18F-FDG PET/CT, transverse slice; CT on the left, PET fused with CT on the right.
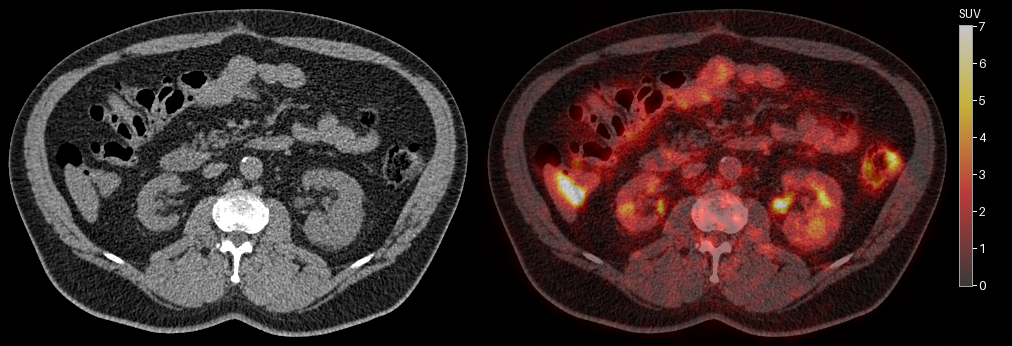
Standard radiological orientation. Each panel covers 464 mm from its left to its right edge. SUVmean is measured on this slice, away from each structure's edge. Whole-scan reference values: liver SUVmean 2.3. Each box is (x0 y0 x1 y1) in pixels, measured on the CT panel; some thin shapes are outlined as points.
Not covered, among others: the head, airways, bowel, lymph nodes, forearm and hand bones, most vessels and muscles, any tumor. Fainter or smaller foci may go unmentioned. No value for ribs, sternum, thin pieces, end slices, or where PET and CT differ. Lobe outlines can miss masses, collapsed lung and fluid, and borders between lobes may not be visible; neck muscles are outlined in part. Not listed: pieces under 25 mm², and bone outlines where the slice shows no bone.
The slice passes through the abdomen.
On this slice:
Left kidney: (302 168 364 246); mean SUV 2.7, above the liver
Right kidney: (137 173 179 231); mean SUV 2.4, similar to the liver
Liver: (65 170 99 221); no mean, as the focus overlaps it
Pancreas: (194 130 228 151); mean SUV 0.8, well below the liver
Aorta: (239 156 262 178); mean SUV 1.6, below the liver
IVC: (203 162 225 177); mean SUV 1.7, below the liver
Left paraspinal muscles: (242 255 324 309); mean SUV 0.9
Right paraspinal muscles: (151 252 230 303); mean SUV 0.9
Left psoas muscle: (266 201 288 241); mean SUV 1.4
Right psoas muscle: (185 199 210 235); mean SUV 1.0
Vertebra: (212 201 267 232) and outline 226,241 231,242 236,248 246,242 250,245 250,251 242,252 239,256 236,268 238,281 232,280 234,255 228,249 220,251
Right rib: (103 252 121 261)
Left rib: (353 253 373 264)
Increased uptake in or close to the left kidney lies at (294 195 311 211) and (339 190 350 206); brightest of these: peak above the display maximum of SUV 7. Increased uptake in or close to the right kidney lies at (179 201 183 212); SUV up to 6.3 here.
Focal uptake at the edge of the liver, at (77 172 105 205): peak above the display maximum of SUV 7.
There is also increased uptake at (407 151 419 169) and (386 162 391 171) (brightest of these: SUV up to 6.0 here), outside the named organs.